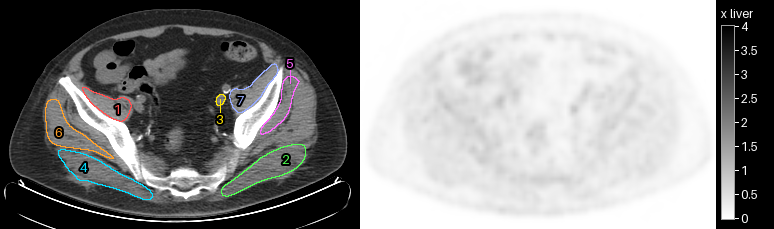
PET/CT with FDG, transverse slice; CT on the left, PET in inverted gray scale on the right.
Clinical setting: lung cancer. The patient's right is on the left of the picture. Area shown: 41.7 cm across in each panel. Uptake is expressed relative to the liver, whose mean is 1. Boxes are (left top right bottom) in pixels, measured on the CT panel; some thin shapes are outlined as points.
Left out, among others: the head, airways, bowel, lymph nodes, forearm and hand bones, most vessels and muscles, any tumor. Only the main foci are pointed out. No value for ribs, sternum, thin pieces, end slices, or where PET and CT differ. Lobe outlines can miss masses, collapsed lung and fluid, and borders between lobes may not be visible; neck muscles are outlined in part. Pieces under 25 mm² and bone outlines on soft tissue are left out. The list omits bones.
The slice passes through the pelvis.
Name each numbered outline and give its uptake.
1: right iliopsoas, mean uptake 0.5 times the liver's
2: left gluteus maximus, mean uptake 0.4 times the liver's
3: left external iliac vein
4: right gluteus maximus, mean uptake 0.4 times the liver's
5: left gluteus minimus, mean uptake 0.4 times the liver's
6: right gluteus medius, mean uptake 0.4 times the liver's
7: left iliopsoas, mean uptake 0.5 times the liver's
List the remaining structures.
Left external iliac artery: (222 85 229 92)
Right external iliac artery: (137 95 143 100)
Right iliac vein: (134 100 143 112)
Left gluteus medius: (255 82 313 151); mean uptake 0.4 times the liver's
Right gluteus minimus: outline 61,90 68,96 77,113 105,136 107,144 97,141 69,120 57,95; mean uptake 0.5 times the liver's